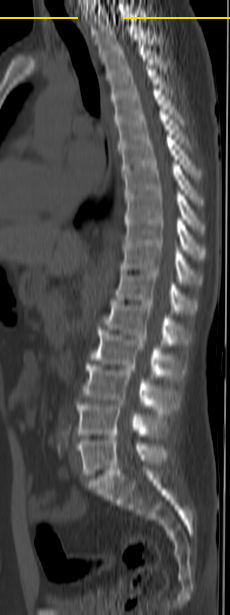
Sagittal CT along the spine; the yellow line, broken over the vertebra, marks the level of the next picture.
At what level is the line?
The line crosses the T1 vertebral body.
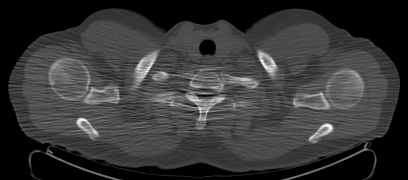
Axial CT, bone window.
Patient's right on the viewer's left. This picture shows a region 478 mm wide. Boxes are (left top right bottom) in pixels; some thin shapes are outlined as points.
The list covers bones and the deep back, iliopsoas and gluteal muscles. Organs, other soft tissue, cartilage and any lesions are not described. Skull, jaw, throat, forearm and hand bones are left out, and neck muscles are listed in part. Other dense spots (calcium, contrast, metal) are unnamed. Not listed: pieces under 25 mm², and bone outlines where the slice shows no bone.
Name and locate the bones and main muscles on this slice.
T1 at (189 70 223 91) and outline 214,97 223,98 208,110 203,128 198,129 196,123 200,113 197,105 190,99 209,101. Part of T2 at (170 92 196 106) and (231 103 235 108). Left rib 1: (222 74 259 88). Left rib 2: (236 99 249 106). The right rib 1 is at (152 71 170 82). Right rib 2: (149 92 176 102). The left clavicle is at (257 50 276 76). Right clavicle at (134 50 157 87). Left humerus: (323 68 363 109). Right humerus at (48 57 90 101). Left scapula at (293 91 331 109) and (308 122 333 142). Right scapula at (78 85 119 104) and (76 117 98 138). Left paraspinal muscles: (209 107 231 132). Right paraspinal muscles: (172 104 195 128).